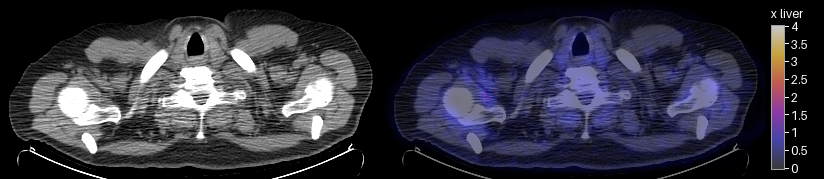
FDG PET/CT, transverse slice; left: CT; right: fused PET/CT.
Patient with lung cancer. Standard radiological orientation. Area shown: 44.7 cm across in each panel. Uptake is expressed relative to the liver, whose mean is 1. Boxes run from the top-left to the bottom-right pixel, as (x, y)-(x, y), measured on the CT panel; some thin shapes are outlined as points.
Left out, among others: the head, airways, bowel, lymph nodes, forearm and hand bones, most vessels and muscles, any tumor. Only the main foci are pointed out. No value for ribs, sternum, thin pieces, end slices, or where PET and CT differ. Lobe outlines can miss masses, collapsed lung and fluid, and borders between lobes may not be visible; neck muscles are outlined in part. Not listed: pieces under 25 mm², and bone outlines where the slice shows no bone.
The slice passes through the thoracic inlet.
The left thyroid lobe is at (208, 40)-(218, 56). Right thyroid lobe at (177, 46)-(183, 61). The left deep back muscles are at (207, 106)-(232, 132), mean uptake 0.5 times the liver's. The right deep back muscles are at (168, 109)-(194, 132), mean uptake 0.6 times the liver's. Left clavicle at (232, 50)-(254, 70). The right clavicle is at (141, 51)-(166, 82). The left humerus is at (310, 76)-(333, 97). Right humerus, (58, 87)-(91, 119), mean uptake 0.2 times the liver's. The left scapula is at outline (309, 85) (319, 95) (331, 98) (315, 111) (322, 120) (316, 138) (312, 137) (312, 115) (309, 112) (286, 115) (282, 111) (287, 103) (300, 99), mean uptake 0.3 times the liver's. Right scapula, (73, 104)-(120, 124) and (82, 132)-(96, 152), mean uptake 0.3 times the liver's. The vertebrae (parts of three levels) are at (171, 68)-(213, 91) and (182, 69)-(192, 71) and (163, 91)-(236, 109) and (197, 107)-(207, 115) and (197, 131)-(202, 138), mean uptake 0.6 times the liver's.